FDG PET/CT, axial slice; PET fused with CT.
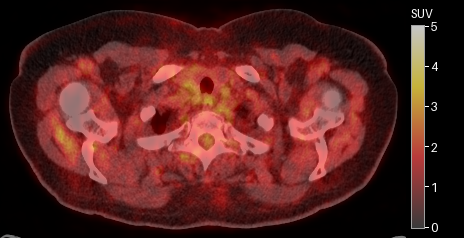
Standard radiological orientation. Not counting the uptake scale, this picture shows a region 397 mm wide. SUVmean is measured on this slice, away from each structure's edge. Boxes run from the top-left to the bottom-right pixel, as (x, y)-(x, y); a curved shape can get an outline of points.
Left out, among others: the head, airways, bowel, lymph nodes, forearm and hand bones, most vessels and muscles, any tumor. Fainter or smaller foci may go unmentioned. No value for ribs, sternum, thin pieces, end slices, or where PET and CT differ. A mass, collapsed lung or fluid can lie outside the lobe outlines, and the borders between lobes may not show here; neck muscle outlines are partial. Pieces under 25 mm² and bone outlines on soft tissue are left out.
Level of the thoracic inlet.
Right upper lobe: (154, 115)-(164, 130). The left thyroid lobe is at (207, 69)-(227, 91), SUVmean 1.7. Right thyroid lobe: (190, 69)-(206, 92). Left deep back muscles (211, 154)-(241, 179): SUVmean 1.4. Right deep back muscles (168, 152)-(199, 177): SUVmean 1.6. Right clavicle (153, 64)-(181, 82): SUVmean 1.9. The left humerus is at (320, 88)-(341, 108). Right humerus, (59, 82)-(90, 117), SUVmean 0.6. Left scapula (289, 106)-(343, 180): SUVmean 1.3. The right scapula is at (65, 108)-(117, 183), SUVmean 1.3. Vertebrae (parts of two levels), (192, 111)-(224, 125) and outline (192, 127) (211, 131) (219, 129) (226, 140) (241, 144) (245, 153) (220, 151) (205, 168) (203, 161) (191, 151) (169, 151) (168, 147) (174, 141) (184, 141) (191, 134), SUVmean 1.8. Right ribs: (142, 107)-(154, 120) and outline (186, 124) (185, 133) (172, 138) (167, 145) (146, 148) (139, 143) (140, 138) (170, 134). The left ribs are at (259, 115)-(271, 130) and outline (227, 125) (230, 129) (265, 144) (267, 148) (261, 153) (254, 153) (227, 133).